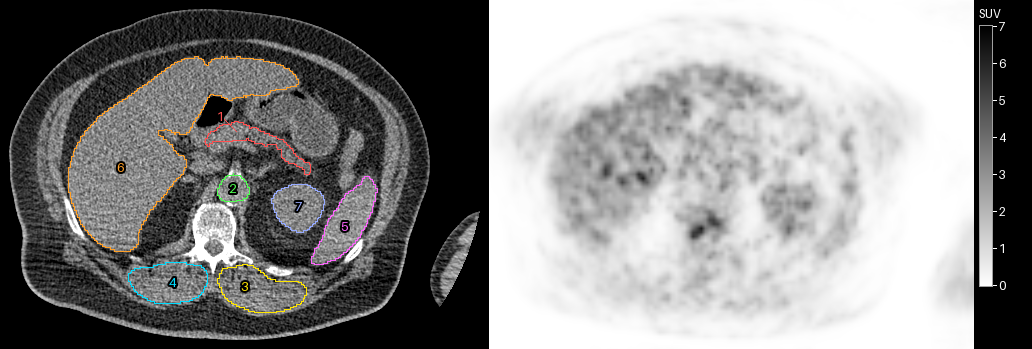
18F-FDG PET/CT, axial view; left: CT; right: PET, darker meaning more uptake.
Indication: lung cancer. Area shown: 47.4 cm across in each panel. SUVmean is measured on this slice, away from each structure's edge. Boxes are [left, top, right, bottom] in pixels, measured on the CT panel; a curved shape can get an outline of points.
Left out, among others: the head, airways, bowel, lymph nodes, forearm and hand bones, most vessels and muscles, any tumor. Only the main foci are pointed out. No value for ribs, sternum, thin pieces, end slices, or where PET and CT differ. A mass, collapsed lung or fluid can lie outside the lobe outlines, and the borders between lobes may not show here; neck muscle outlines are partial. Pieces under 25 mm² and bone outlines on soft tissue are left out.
The slice passes through the abdomen.
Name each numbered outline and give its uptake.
1: pancreas, SUVmean about 2.0
2: aorta, SUVmean about 2.0
3: left deep back muscles, SUVmean about 1.1
4: right deep back muscles, SUVmean about 1.1
5: spleen, SUVmean about 1.4
6: liver, SUVmean about 2.5
7: left kidney, SUVmean about 2.6
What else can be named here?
Left adrenal gland: [253, 162, 275, 175]
Right adrenal gland: [181, 175, 196, 181]
Gallbladder: [164, 130, 173, 137]
Stomach: [245, 85, 338, 157]; SUVmean about 1.4
Inferior vena cava: [190, 158, 216, 174]; SUVmean about 2.2
Portal and splenic vein: [208, 141, 256, 152]
Right psoas: [181, 228, 187, 243]
Vertebra: [185, 204, 252, 272]; SUVmean about 3.3
Right rib: [65, 199, 83, 235]
Left ribs: [347, 239, 363, 260] and [268, 267, 292, 275]